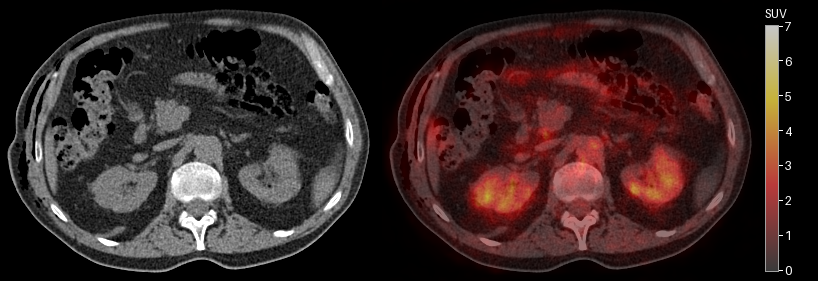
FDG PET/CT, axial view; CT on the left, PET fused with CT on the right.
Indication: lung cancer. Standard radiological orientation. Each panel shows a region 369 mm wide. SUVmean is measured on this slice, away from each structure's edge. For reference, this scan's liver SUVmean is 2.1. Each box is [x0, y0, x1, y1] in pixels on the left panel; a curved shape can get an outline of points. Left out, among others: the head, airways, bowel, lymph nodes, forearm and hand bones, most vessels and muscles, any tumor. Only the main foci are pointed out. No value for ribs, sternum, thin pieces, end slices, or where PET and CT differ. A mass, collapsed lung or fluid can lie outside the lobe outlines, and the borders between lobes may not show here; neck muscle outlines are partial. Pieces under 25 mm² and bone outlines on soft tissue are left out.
The slice passes through the abdomen.
The left adrenal gland is at [230, 133, 249, 142]. Left kidney [239, 145, 300, 202]: SUVmean 2.8, above the liver. Right kidney, [91, 167, 157, 212], SUVmean 2.7, above the liver. Liver at [44, 130, 57, 190]. The pancreas is at [155, 100, 181, 133], SUVmean 1.4, below the liver. Spleen: [313, 167, 337, 204]. Aorta, [195, 136, 221, 161], SUVmean 2.3, similar to the liver. The inferior vena cava is at [155, 139, 175, 150]. Portal and splenic vein at [176, 105, 189, 119]. The left deep back muscles are at [207, 220, 271, 252], SUVmean 0.9. Right deep back muscles [130, 227, 192, 253]: SUVmean 0.8. Right psoas: [165, 193, 171, 207]. The vertebrae (parts of two levels) are at [172, 162, 220, 193] and [179, 194, 195, 199] and [199, 194, 211, 198] and [210, 210, 215, 219] and [179, 211, 186, 221] and [182, 216, 212, 249], SUVmean 1.6. The right ribs are at [36, 140, 41, 159] and [51, 203, 66, 219] and [98, 237, 117, 244]. Left ribs at [347, 119, 352, 144] and [324, 191, 340, 209] and [275, 231, 292, 235].
On PET there is increased uptake at [103, 192, 108, 201], in or next to the right kidney (peak SUV 4.8 in this picture).